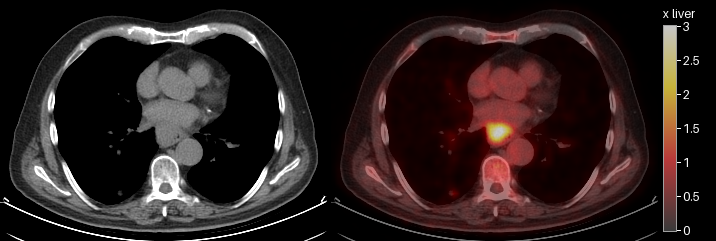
[18F]FDG PET/CT, axial view; CT on the left, PET fused with CT on the right.
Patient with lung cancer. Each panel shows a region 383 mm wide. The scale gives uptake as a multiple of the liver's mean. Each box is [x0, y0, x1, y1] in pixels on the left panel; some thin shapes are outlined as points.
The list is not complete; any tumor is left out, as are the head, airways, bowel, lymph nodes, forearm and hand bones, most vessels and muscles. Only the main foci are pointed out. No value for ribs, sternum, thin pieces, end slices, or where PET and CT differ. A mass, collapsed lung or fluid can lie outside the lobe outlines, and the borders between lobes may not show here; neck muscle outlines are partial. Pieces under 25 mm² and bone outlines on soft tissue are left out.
Chest.
[{"structure": "left lower lobe", "location": "[188, 123, 276, 202]", "uptake": "mean uptake 0.2 times the liver's"}, {"structure": "right lower lobe", "location": "[56, 115, 156, 204]", "uptake": "mean uptake 0.2 times the liver's"}, {"structure": "right middle lobe", "location": "[54, 37, 162, 122]", "uptake": "mean uptake 0.2 times the liver's"}, {"structure": "left upper lobe", "location": "[196, 35, 278, 129]", "uptake": "mean uptake 0.1 times the liver's"}, {"structure": "right upper lobe", "location": "[152, 44, 168, 50]"}, {"structure": "myocardium", "location": "[205, 91, 221, 103]"}, {"structure": "left atrium", "location": "[147, 100, 198, 135]", "uptake": "mean uptake 0.7 times the liver's outside the focus"}, {"structure": "right atrium", "location": "[135, 64, 157, 97]", "uptake": "mean uptake 0.6 times the liver's"}, {"structure": "right ventricle", "location": "[187, 61, 211, 85]", "uptake": "mean uptake 0.6 times the liver's"}, {"structure": "aorta", "location": "[159, 68, 187, 98] and [175, 139, 203, 166]", "uptake": "mean uptake 0.7 times the liver's"}, {"structure": "left deep back muscles", "location": "[169, 201, 205, 216]", "uptake": "mean uptake 0.4 times the liver's"}, {"structure": "right deep back muscles", "location": "[128, 201, 161, 218]", "uptake": "mean uptake 0.3 times the liver's"}, {"structure": "left scapula", "location": "[270, 159, 298, 183]"}, {"structure": "right scapula", "location": "[35, 166, 69, 194]"}, {"structure": "sternum", "location": "[152, 31, 186, 42]"}, {"structure": "vertebrae (parts of two levels)", "location": "[142, 156, 193, 204] and [163, 206, 166, 215]", "uptake": "mean uptake 1.0 times the liver's"}, {"structure": "right ribs", "location": "[64, 48, 82, 67] and [48, 92, 54, 111] and [50, 124, 57, 144] and outline 63,163 66,165 85,198 96,209 86,203 78,195 68,180 63,168"}, {"structure": "left ribs", "location": "[255, 43, 265, 55] and [278, 92, 283, 113] and [274, 131, 281, 150] and outline 264,168 266,168 265,176 255,192 244,202 233,207 238,204 253,187"}]
Focal uptake at the edge of the left atrium, at [157, 125, 177, 142]: peak over 3 x liver, where the scale ends.